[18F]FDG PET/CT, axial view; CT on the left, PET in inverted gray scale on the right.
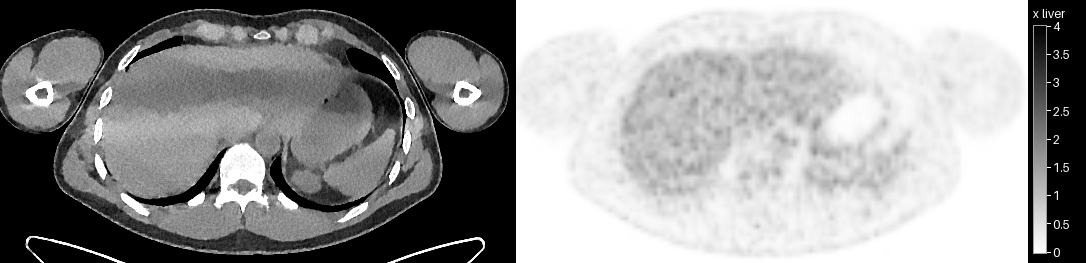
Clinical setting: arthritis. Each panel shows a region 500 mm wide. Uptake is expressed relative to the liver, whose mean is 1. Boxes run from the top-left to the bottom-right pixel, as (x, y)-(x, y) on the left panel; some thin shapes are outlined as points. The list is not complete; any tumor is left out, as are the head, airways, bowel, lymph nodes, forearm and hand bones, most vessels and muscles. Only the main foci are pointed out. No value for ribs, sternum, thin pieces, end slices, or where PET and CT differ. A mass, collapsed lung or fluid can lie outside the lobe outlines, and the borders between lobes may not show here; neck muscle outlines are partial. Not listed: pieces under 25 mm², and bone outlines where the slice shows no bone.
Level of the lung bases and upper abdomen.
Structures:
- Left kidney: (290, 168)-(321, 192); mean uptake 1.0 times the liver's
- Liver: (103, 44)-(341, 197); mean uptake on this slice 1.0 times the whole liver's mean
- Left lower lobe: outline (276, 159) (286, 186) (305, 201) (324, 207) (340, 207) (363, 200) (354, 206) (335, 210) (302, 206) (288, 197) (272, 177) (270, 168) and (375, 70)-(395, 88)
- Right lower lobe: outline (219, 153) (221, 155) (214, 174) (203, 189) (188, 200) (168, 204) (144, 203) (140, 200) (157, 201) (183, 195) (201, 180) and (136, 52)-(143, 57)
- Right middle lobe: (143, 36)-(178, 54)
- Left upper lobe: (348, 49)-(387, 71)
- Spleen: (325, 129)-(395, 195); mean uptake 0.8 times the liver's
- Stomach: (276, 76)-(374, 163); mean uptake 0.5 times the liver's
- Aorta: (255, 130)-(280, 155); mean uptake 1.0 times the liver's
- Inferior vena cava: (218, 122)-(235, 135)
- Left deep back muscles: (248, 205)-(322, 238); mean uptake 0.2 times the liver's
- Right deep back muscles: (166, 203)-(237, 235); mean uptake 0.2 times the liver's
- Left humerus: (454, 79)-(481, 104); mean uptake 0.1 times the liver's
- Right humerus: (26, 79)-(52, 106); mean uptake 0.2 times the liver's
- Sternum: (257, 32)-(268, 38)
- Vertebra: (219, 147)-(264, 184) and outline (232, 191) (239, 196) (248, 195) (252, 191) (260, 193) (261, 201) (250, 200) (244, 205) (242, 214) (237, 201) (224, 198) (226, 193); mean uptake 0.8 times the liver's
- Right ribs: (118, 46)-(139, 69) and (100, 88)-(111, 107) and (95, 119)-(100, 142) and (95, 156)-(105, 178) and (188, 192)-(206, 205) and (121, 194)-(148, 215)
- Left ribs: (383, 56)-(399, 78) and (405, 97)-(414, 118) and (403, 131)-(410, 153) and (389, 162)-(399, 184) and (276, 192)-(297, 208) and (338, 202)-(367, 221)